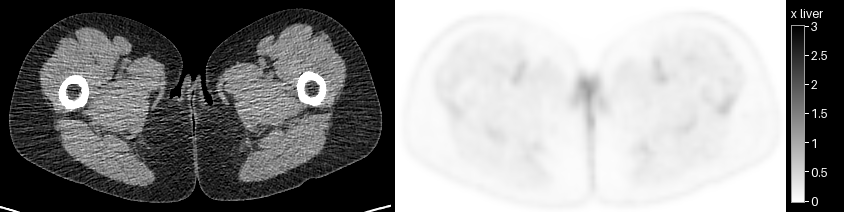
PET/CT with FDG, axial view; CT on the left, PET in inverted gray scale on the right.
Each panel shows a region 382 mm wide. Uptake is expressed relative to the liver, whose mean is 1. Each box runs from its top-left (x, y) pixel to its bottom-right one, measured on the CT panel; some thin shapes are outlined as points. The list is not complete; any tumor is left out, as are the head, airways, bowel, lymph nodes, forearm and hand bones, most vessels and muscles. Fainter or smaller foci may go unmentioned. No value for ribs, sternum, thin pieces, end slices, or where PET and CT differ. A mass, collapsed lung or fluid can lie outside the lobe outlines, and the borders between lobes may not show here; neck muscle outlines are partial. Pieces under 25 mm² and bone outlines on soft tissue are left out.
Level of the upper thighs, below the pelvic bones.
[{"structure": "left gluteus maximus", "location": "(242, 118) to (324, 180)", "uptake": "about 0.2 x liver"}, {"structure": "right gluteus maximus", "location": "(59, 122) to (150, 183)", "uptake": "about 0.2 x liver"}, {"structure": "left femur", "location": "(297, 71) to (326, 105)", "uptake": "about 0.2 x liver"}, {"structure": "right femur", "location": "(59, 74) to (88, 109)", "uptake": "about 0.2 x liver"}]